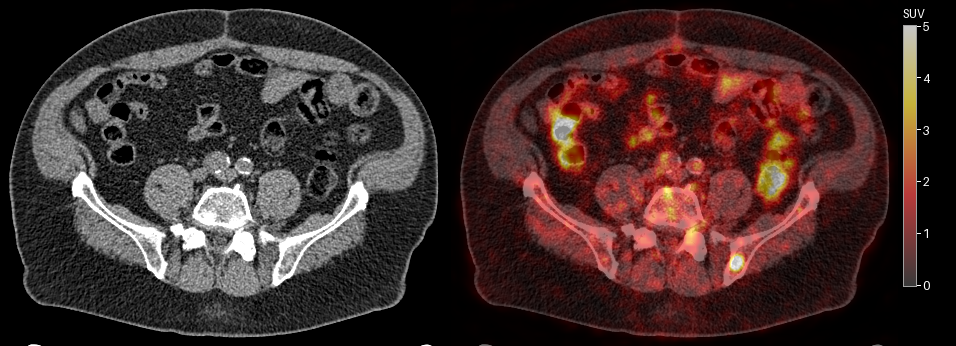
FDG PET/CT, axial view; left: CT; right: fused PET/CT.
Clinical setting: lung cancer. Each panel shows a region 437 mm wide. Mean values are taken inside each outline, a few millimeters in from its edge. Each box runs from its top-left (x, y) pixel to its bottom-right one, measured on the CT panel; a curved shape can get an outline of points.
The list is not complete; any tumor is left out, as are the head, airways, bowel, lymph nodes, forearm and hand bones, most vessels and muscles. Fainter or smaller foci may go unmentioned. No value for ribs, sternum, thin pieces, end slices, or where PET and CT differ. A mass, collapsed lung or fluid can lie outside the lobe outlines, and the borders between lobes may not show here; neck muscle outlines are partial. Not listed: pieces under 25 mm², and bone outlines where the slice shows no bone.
Pelvic level.
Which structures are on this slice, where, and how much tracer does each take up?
Left common iliac artery, (236, 157) to (252, 176), SUVmean 2.2. Right common iliac artery, (202, 151) to (229, 172), SUVmean 2.0. Left common iliac vein at (217, 168) to (236, 181). Right common iliac vein: (191, 168) to (207, 181). Left deep back muscles (224, 259) to (267, 293): SUVmean 1.0. The right deep back muscles are at (170, 251) to (212, 289), SUVmean 1.1. Left gluteus medius, (299, 214) to (364, 270), SUVmean 0.9. The right gluteus medius is at (73, 200) to (141, 262), SUVmean 1.1. Left psoas (257, 171) to (298, 218): SUVmean 1.0. Left iliacus at (294, 214) to (329, 232). The right psoas is at (145, 165) to (190, 215), SUVmean 1.1. Right iliacus: (111, 205) to (144, 222). Left ilium, outline (356, 180) (361, 180) (367, 193) (363, 209) (357, 210) (332, 232) (311, 242) (296, 262) (292, 275) (274, 286) (273, 268) (279, 261) (280, 240) (320, 230) (327, 225) (341, 212), SUVmean 1.4 outside the focus. The right ilium is at outline (82, 170) (92, 182) (99, 201) (108, 210) (120, 219) (140, 227) (155, 228) (161, 233) (159, 250) (167, 263) (163, 278) (157, 278) (148, 269) (142, 250) (126, 232) (103, 218) (81, 196) (74, 195) (73, 180), SUVmean 1.4. Sacrum at (170, 223) to (204, 244) and (225, 228) to (252, 253) and (259, 231) to (276, 244). The vertebra is at (193, 185) to (250, 227) and (190, 243) to (199, 247) and (234, 243) to (249, 259), SUVmean 2.0.
Focal uptake in the left ilium, at (280, 255) to (291, 269): peak above SUV 5, the top of the scale.
There is also increased uptake at (102, 115) to (124, 145), (314, 165) to (333, 195) and (110, 153) to (116, 165) (brightest of these: peak above SUV 5, the top of the scale), outside the named organs.